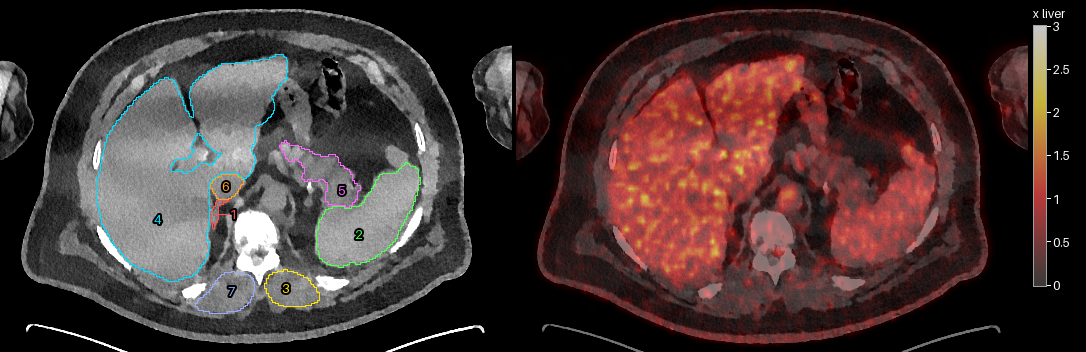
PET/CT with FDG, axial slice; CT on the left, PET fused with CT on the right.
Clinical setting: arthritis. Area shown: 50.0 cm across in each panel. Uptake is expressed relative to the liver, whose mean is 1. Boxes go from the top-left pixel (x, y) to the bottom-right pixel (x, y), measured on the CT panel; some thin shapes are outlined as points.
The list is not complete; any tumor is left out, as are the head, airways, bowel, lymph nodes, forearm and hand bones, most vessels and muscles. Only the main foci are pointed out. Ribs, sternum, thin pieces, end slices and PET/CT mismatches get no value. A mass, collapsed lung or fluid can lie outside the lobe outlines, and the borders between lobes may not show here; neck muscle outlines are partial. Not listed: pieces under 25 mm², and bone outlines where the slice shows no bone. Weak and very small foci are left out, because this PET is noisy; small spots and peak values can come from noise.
Abdominal level.
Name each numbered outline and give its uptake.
1: right adrenal gland
2: spleen, mean uptake 0.8 times the liver's
3: left deep back muscles, mean uptake 0.3 times the liver's
4: liver, mean uptake on this slice 1.1 times the whole liver's mean
5: pancreas, mean uptake 0.5 times the liver's
6: inferior vena cava, mean uptake 0.8 times the liver's
7: right deep back muscles, mean uptake 0.3 times the liver's
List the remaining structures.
Stomach: (278, 77) to (309, 130); mean uptake 0.7 times the liver's
Aorta: (261, 185) to (286, 211); mean uptake 1.0 times the liver's
Portal and splenic vein: (179, 148) to (208, 172) and (318, 180) to (326, 190)
Vertebrae (parts of two levels): (233, 212) to (278, 264) and outline (276, 260) (277, 265) (264, 272) (260, 285) (258, 285) (255, 275) (251, 271) (241, 270) (238, 267) (238, 265) (251, 265) (257, 268); mean uptake 0.3 times the liver's
Right ribs: (94, 141) to (100, 168) and (97, 226) to (130, 270) and (182, 283) to (207, 297)
Left ribs: (415, 124) to (424, 149) and (391, 207) to (420, 251) and (315, 276) to (347, 290)